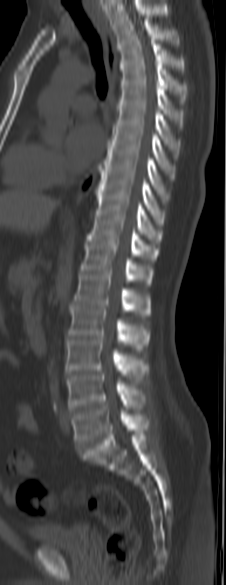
Sagittal CT following the curve of the spine, bone window.
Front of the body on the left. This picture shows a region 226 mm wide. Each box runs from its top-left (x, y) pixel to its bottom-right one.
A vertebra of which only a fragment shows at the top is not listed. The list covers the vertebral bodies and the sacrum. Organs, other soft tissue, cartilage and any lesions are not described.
T1 at (108, 5) to (124, 24). The T2 vertebra is at (117, 25) to (135, 44). T3: (121, 45) to (142, 64). The T4 vertebra is at (123, 65) to (145, 84). T5 at (122, 85) to (145, 104). T6 at (119, 105) to (144, 124). The T7 vertebra is at (115, 125) to (141, 149). The T8 vertebra is at (110, 150) to (137, 170). The T9 vertebra is at (103, 175) to (132, 194). The T10 vertebra is at (98, 195) to (127, 219). The T11 vertebra is at (94, 220) to (121, 244). T12 at (83, 245) to (113, 270). L1 at (77, 275) to (110, 304). L2: (70, 305) to (104, 334). L3 at (67, 340) to (101, 369). L4: (68, 375) to (103, 404). The L5 vertebra is at (73, 410) to (109, 439). Sacrum and coccyx: (83, 435) to (171, 574).